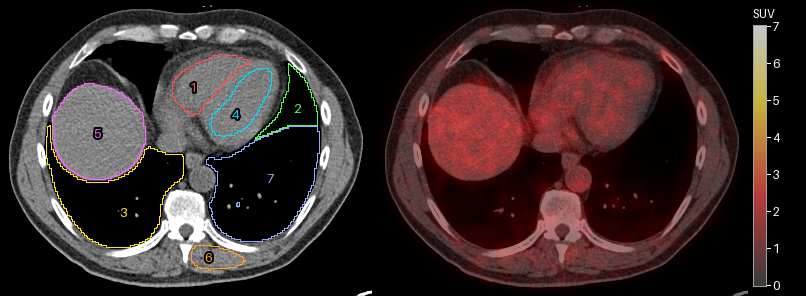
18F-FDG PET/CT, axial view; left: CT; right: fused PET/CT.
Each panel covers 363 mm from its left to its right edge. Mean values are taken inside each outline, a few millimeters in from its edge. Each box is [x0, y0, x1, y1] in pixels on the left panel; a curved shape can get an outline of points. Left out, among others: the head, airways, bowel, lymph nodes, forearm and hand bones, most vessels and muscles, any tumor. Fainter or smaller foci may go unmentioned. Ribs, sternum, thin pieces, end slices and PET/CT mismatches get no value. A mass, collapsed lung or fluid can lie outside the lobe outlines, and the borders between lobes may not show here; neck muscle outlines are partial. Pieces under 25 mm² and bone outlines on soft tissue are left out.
Lower chest and upper abdomen.
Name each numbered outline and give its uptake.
1: right ventricle, mean SUV 1.5
2: upper lobe of the left lung, mean SUV 0.2
3: lower lobe of the right lung, mean SUV 0.6
4: left ventricle, mean SUV 1.4
5: liver, mean SUV 2.0
6: left paraspinal muscles, mean SUV 1.0
7: lower lobe of the left lung, mean SUV 0.4
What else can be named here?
Middle lobe of the right lung: [89, 42, 168, 108]; mean SUV 0.2
Heart muscle: outline 258,60 273,65 279,77 270,113 250,141 231,147 218,144 201,125 201,109 235,72; mean SUV 1.0
Right atrium: [155, 94, 191, 141]; mean SUV 1.8
Aorta: [189, 165, 216, 191]; mean SUV 1.6
IVC: [157, 132, 187, 151]
Right paraspinal muscles: [131, 243, 180, 270]; mean SUV 1.0
Sternum: [180, 32, 196, 38]
Vertebrae (parts of two levels): [164, 191, 203, 238] and [180, 243, 191, 261]
Right ribs: [69, 46, 91, 68] and [43, 96, 51, 116] and [38, 145, 45, 167] and [52, 200, 77, 236] and outline 164,220 167,224 167,231 151,247 131,255 114,255 118,251 132,248 151,239 160,230
Left ribs: [288, 54, 305, 73] and [321, 102, 330, 124] and [320, 146, 328, 168] and [286, 197, 313, 236] and outline 206,220 223,238 254,248 253,250 237,250 221,244 205,230